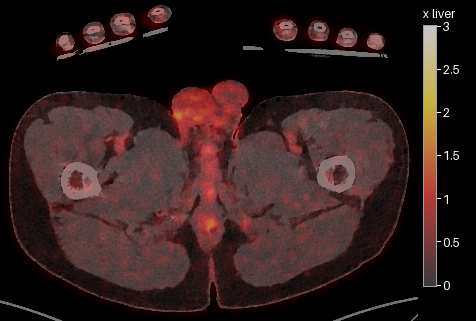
FDG PET/CT, axial view; PET fused with CT.
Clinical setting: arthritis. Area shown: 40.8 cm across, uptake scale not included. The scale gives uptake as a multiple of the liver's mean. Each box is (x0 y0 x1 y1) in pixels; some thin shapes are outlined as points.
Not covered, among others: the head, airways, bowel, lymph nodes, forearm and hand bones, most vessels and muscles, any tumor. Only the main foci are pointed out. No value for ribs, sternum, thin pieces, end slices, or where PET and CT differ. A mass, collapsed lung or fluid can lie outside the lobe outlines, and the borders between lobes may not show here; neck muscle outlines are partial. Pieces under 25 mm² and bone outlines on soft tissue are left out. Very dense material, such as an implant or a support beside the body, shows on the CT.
Level of the upper thighs, below the pelvic bones.
Left gluteus maximus, (237 207 355 283), about 0.2 x liver. The right gluteus maximus is at (56 213 185 286), about 0.2 x liver. The left femur is at (318 154 355 191), about 0.3 x liver. The right femur is at (60 160 99 199), about 0.4 x liver.